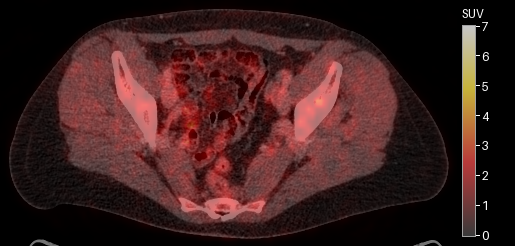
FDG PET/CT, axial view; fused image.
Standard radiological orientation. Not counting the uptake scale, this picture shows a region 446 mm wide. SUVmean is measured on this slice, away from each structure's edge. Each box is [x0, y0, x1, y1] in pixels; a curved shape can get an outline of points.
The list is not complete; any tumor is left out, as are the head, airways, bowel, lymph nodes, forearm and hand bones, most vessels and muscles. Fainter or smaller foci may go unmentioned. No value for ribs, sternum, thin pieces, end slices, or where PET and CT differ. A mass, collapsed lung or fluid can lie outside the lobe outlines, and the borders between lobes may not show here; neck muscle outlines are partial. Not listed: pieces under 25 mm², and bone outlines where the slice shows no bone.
The slice passes through the pelvis.
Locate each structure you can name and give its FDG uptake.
The left iliac artery is at [282, 70, 292, 85]. Right iliac artery: [163, 67, 172, 80]. Left iliac vein [274, 86, 289, 114]: mean SUV 1.7. The right iliac vein is at [162, 81, 176, 106], mean SUV 2.0. The left gluteus maximus is at outline 368,140 379,140 381,147 381,162 375,168 320,186 281,213 266,211 266,204 288,178 311,160, mean SUV 0.8. The right gluteus maximus is at outline 69,130 95,135 135,155 155,170 169,187 178,201 179,211 174,213 135,186 77,162 66,146 66,132, mean SUV 0.8. Left gluteus medius [313, 58, 392, 151]: mean SUV 1.2. Right gluteus medius [60, 52, 139, 146]: mean SUV 1.3. The left gluteus minimus is at [325, 63, 356, 126], mean SUV 1.2. The right gluteus minimus is at [97, 47, 130, 120], mean SUV 1.1. Left iliopsoas muscle [290, 43, 339, 99]: mean SUV 1.2. The right iliopsoas muscle is at [116, 34, 162, 94], mean SUV 1.1. The left iliac bone is at [294, 61, 341, 140], mean SUV 2.0. The right iliac bone is at [113, 50, 156, 146], mean SUV 2.0. Sacrum [179, 198, 264, 220]: mean SUV 2.0.